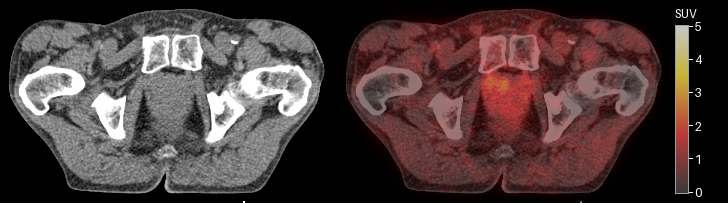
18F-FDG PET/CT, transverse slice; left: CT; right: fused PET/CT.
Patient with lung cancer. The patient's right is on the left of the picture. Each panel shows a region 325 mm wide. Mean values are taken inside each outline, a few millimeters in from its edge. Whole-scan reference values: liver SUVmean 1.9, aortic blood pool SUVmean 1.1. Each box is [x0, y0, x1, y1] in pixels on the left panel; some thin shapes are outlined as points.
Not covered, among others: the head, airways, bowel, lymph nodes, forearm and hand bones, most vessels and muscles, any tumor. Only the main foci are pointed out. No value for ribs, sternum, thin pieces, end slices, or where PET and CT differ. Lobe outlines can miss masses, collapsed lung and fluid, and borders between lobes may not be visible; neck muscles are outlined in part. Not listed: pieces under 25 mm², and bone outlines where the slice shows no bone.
The slice passes through the pelvis.
| Structure | Location | Uptake |
|---|---|---|
| left femoral artery | [231, 34, 239, 43] | - |
| right femoral artery | [95, 42, 100, 47] | - |
| left femoral vein | [215, 33, 230, 50] | - |
| right femoral vein | [105, 41, 114, 50] | - |
| left gluteus maximus | [177, 117, 290, 183] | SUVmean 0.7 |
| right gluteus maximus | [41, 117, 151, 183] | SUVmean 0.6 |
| left iliopsoas | [240, 37, 268, 61] | SUVmean 1.0 |
| right iliopsoas | [65, 44, 93, 66] | SUVmean 0.8 |
| left acetabulum and ischium | [206, 91, 244, 143] | SUVmean 0.5 |
| left pubic bone | [171, 34, 202, 70] | SUVmean 0.8 |
| right ischium | [95, 96, 125, 140] | SUVmean 0.6 |
| right pubic bone | [142, 36, 168, 73] | SUVmean 1.1 |
| coccyx or lowest sacrum | [163, 145, 174, 155] | - |
| left femur | [229, 64, 311, 115] | SUVmean 0.3 |
| right femur | [19, 66, 84, 115] | SUVmean 0.3 |